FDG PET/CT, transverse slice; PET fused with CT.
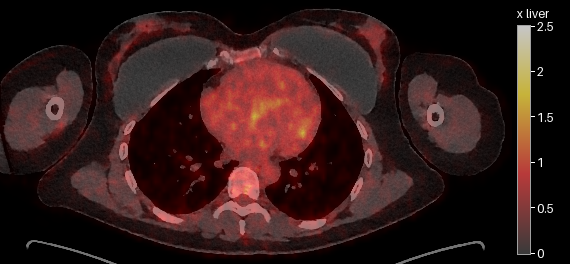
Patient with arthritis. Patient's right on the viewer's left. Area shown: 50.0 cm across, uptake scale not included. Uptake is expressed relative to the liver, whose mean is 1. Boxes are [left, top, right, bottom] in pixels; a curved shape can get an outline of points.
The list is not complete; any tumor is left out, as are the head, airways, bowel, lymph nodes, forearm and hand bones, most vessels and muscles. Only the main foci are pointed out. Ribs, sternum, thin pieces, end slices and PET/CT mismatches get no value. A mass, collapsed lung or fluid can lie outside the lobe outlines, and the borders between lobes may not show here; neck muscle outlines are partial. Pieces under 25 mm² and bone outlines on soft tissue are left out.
Chest.
On this slice:
- Left lower lobe: [267, 148, 364, 219]; mean uptake 0.2 times the liver's
- Right lower lobe: [129, 137, 237, 213]; mean uptake 0.2 times the liver's
- Right middle lobe: [130, 69, 215, 142]; mean uptake 0.2 times the liver's
- Left upper lobe: [310, 77, 363, 150]; mean uptake 0.2 times the liver's
- Myocardium: outline 295,87 307,87 317,96 320,123 313,140 302,151 288,155 283,154 280,147 293,146 308,132 314,117 311,101 307,97 297,97 277,108 258,112 253,118 252,113 261,102; mean uptake 1.0 times the liver's
- Left atrium: [229, 127, 279, 157]; mean uptake 0.8 times the liver's
- Right atrium: [200, 89, 250, 140]; mean uptake 0.8 times the liver's
- Left ventricle: [254, 98, 313, 146]; mean uptake 0.8 times the liver's
- Right ventricle: [223, 62, 305, 114]; mean uptake 0.8 times the liver's
- Aorta: [261, 161, 280, 183]; mean uptake 0.8 times the liver's
- Left deep back muscles: [248, 215, 290, 237]; mean uptake 0.2 times the liver's
- Right deep back muscles: [198, 212, 237, 235]; mean uptake 0.2 times the liver's
- Left humerus: [427, 105, 444, 127]; mean uptake 0.2 times the liver's
- Right humerus: [46, 97, 63, 119]; mean uptake 0.2 times the liver's
- Sternum: [229, 48, 260, 62]
- Vertebrae (parts of two levels): [227, 167, 260, 197] and [222, 203, 263, 217] and [239, 221, 243, 233]; mean uptake 0.8 times the liver's
- Right ribs: [149, 82, 176, 106] and [124, 121, 134, 134] and [120, 144, 126, 160] and [126, 172, 136, 194] and [154, 209, 183, 222]
- Left ribs: [309, 70, 344, 101] and [357, 122, 367, 138] and [365, 150, 371, 168] and [351, 179, 362, 200] and [297, 219, 323, 228]